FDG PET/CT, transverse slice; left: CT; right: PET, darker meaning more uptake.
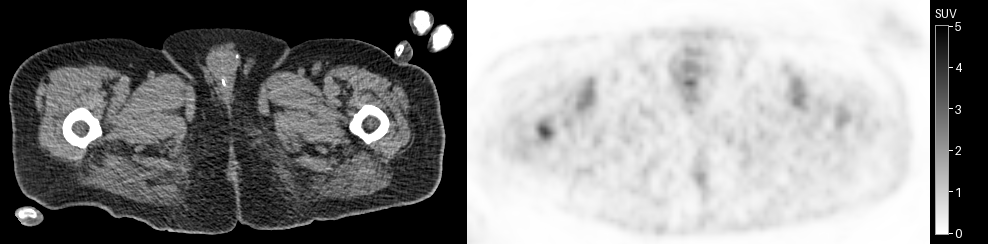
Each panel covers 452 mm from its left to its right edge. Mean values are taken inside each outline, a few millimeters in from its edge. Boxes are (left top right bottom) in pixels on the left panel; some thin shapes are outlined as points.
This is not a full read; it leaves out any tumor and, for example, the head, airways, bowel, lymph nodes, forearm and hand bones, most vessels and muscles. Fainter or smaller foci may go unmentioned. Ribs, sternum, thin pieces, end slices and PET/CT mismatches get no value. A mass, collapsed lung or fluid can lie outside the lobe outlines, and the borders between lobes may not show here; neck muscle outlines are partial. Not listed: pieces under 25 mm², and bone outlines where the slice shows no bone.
Level of the upper thighs, below the pelvic bones.
Left gluteus maximus (317 155 384 196): SUVmean 0.6. The right gluteus maximus is at (82 157 175 202), SUVmean 0.6. Left femur, (349 105 388 143), SUVmean 1.0. Right femur, (63 108 101 148), SUVmean 1.7.